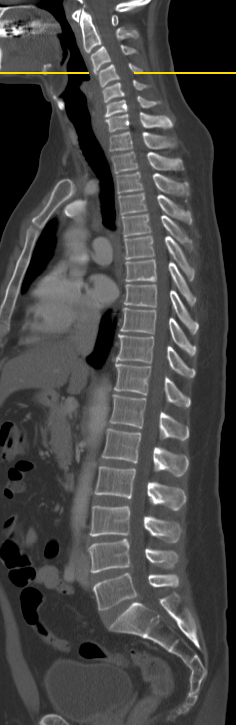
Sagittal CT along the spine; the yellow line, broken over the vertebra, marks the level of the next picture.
Level: C4.
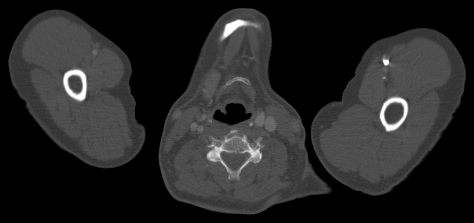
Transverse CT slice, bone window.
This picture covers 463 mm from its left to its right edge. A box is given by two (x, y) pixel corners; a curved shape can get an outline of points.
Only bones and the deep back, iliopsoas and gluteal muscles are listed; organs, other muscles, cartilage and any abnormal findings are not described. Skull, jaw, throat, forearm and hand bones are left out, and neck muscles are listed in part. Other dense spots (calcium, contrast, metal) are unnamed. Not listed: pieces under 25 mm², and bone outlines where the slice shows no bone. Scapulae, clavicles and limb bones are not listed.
Labeled structures:
C4: (207, 134)-(262, 180)